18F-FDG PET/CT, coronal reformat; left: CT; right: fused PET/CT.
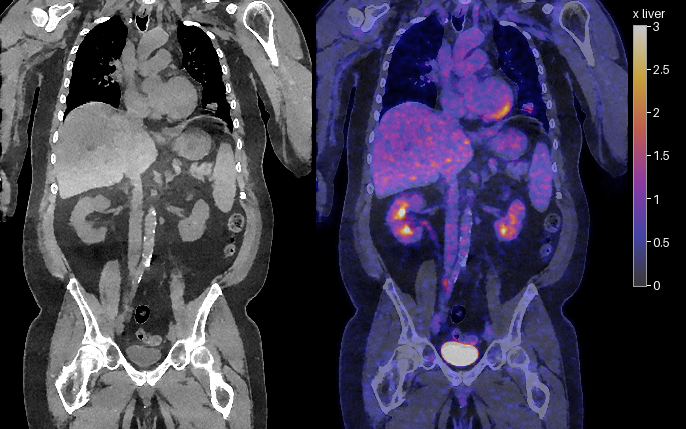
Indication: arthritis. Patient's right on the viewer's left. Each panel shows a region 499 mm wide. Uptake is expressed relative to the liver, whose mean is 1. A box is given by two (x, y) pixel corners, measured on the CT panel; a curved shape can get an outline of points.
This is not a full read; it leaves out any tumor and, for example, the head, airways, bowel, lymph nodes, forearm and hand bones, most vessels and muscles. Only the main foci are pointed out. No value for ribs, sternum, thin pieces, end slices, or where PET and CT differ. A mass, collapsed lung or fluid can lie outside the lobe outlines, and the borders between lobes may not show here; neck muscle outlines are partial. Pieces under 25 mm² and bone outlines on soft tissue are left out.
The plane lies in the middle of the trunk.
| Structure | Location | Uptake |
|---|---|---|
| left adrenal | (165, 169)-(174, 183) | - |
| right adrenal | (121, 181)-(128, 192) | - |
| bladder | (126, 344)-(160, 365) | peak above the display maximum of 3 x liver |
| left kidney | (178, 199)-(209, 240) and (187, 195)-(192, 198) | about 1.5 x liver |
| right kidney | (70, 194)-(109, 243) | about 1.5 x liver |
| liver | (54, 101)-(156, 198) and (164, 124)-(184, 135) | mean uptake on this slice 1.0 times the whole liver's mean |
| lower lobe of the right lung | (63, 94)-(118, 115) | about 0.2 x liver |
| middle lobe of the right lung | (67, 70)-(118, 97) | about 0.2 x liver |
| upper lobe of the left lung | (177, 21)-(232, 128) | about 0.3 x liver |
| upper lobe of the right lung | (72, 15)-(126, 74) | about 0.3 x liver |
| pancreas | (192, 171)-(203, 179) | - |
| spleen | (212, 143)-(235, 210) | about 0.8 x liver |
| stomach with its contents | (172, 128)-(210, 159) | about 0.9 x liver |
| heart muscle | outline (175, 75) (187, 78) (196, 90) (195, 108) (187, 117) (180, 119) (169, 118) (166, 114) (180, 113) (188, 107) (190, 102) (190, 93) (184, 84) (169, 82) (169, 79) | about 1.3 x liver |
| left atrium | (147, 83)-(168, 112) | about 0.8 x liver |
| right atrium | (124, 85)-(147, 113) | about 0.8 x liver |
| left ventricle | (167, 83)-(189, 113) | about 0.8 x liver |
| aorta | (142, 205)-(155, 262) and (138, 29)-(167, 57) and (142, 71)-(153, 79) | about 0.8 x liver |
| left iliac artery | (169, 323)-(174, 329) | - |
| right iliac artery | (130, 265)-(144, 294) and (117, 314)-(123, 320) | about 0.9 x liver |
| left external iliac vein | (167, 329)-(175, 340) | about 0.6 x liver |
| right iliac vein | (115, 321)-(123, 334) | - |
| IVC | (123, 146)-(144, 265) and (123, 108)-(144, 138) | about 0.9 x liver |
| portal or splenic vein | (189, 163)-(210, 173) and (175, 168)-(179, 170) | - |
| pulmonary artery | (144, 49)-(168, 69) | about 0.9 x liver |
| left gluteus medius | (213, 299)-(239, 349) | about 0.3 x liver |
| right gluteus medius | (49, 294)-(72, 365) | about 0.3 x liver |
| left gluteus minimus | outline (214, 303) (217, 304) (217, 319) (213, 325) (212, 332) (224, 344) (225, 350) (221, 349) (218, 340) (208, 332) (207, 328) (208, 313) | about 0.3 x liver |
| right gluteus minimus | (68, 299)-(83, 350) | about 0.2 x liver |
| left iliopsoas muscle | (171, 276)-(209, 337) | about 0.2 x liver |
| right iliopsoas muscle | (80, 263)-(119, 337) | about 0.2 x liver |
| left iliac bone, acetabulum and pubis | outline (213, 283) (219, 285) (221, 293) (212, 301) (207, 311) (203, 329) (205, 339) (202, 343) (196, 344) (190, 351) (188, 363) (183, 367) (175, 368) (170, 364) (153, 385) (147, 383) (147, 371) (157, 368) (166, 359) (175, 341) (189, 338) (192, 334) (198, 311) (210, 292) | about 0.4 x liver |
| right pelvic bone | outline (70, 278) (75, 278) (78, 290) (92, 313) (99, 332) (117, 345) (127, 364) (144, 374) (144, 382) (139, 385) (136, 384) (122, 365) (114, 368) (103, 365) (98, 351) (83, 345) (81, 341) (84, 337) (86, 326) (77, 300) (66, 287) | about 0.4 x liver |
| left femur | (191, 345)-(233, 417) | about 0.3 x liver |
| right femur | (54, 345)-(103, 413) | about 0.3 x liver |
| left humerus | (243, 0)-(277, 63) | about 0.2 x liver |
| right humerus | (32, 8)-(47, 25) | about 0.3 x liver |
| left scapula | (226, 3)-(235, 13) | - |
| right scapula | (44, 0)-(72, 29) | about 0.4 x liver |
| vertebra | (145, 0)-(153, 2) | - |
| right ribs | (94, 16)-(109, 22) and (80, 29)-(88, 35) and (70, 46)-(76, 54) and (68, 61)-(72, 69) and (65, 78)-(68, 87) and (61, 95)-(64, 103) and (58, 111)-(62, 119) and (53, 131)-(57, 142) and (51, 154)-(54, 163) and (51, 184)-(56, 193) | - |
| left ribs | (183, 20)-(199, 25) and (206, 31)-(213, 39) and (216, 49)-(221, 57) and (221, 66)-(226, 73) and (226, 84)-(229, 92) and (230, 100)-(234, 108) and (233, 119)-(237, 127) and (237, 139)-(241, 148) and (236, 163)-(239, 170) and (240, 193)-(245, 198) | - |
On PET there is increased uptake at (185, 225)-(190, 234), in or next to the left kidney (peak above the display maximum of 3 x liver). Increased uptake in or close to the right kidney lies at (78, 204)-(90, 218) and (84, 225)-(95, 234); highest among them: peak above the display maximum of 3 x liver.